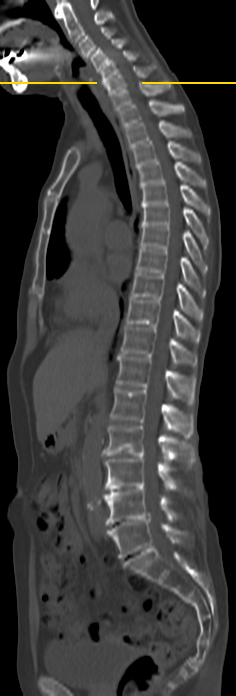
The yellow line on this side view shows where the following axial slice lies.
Level: C6.
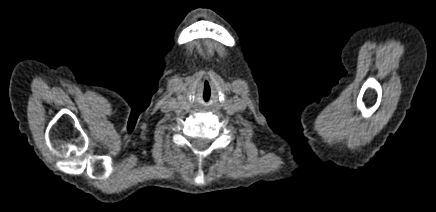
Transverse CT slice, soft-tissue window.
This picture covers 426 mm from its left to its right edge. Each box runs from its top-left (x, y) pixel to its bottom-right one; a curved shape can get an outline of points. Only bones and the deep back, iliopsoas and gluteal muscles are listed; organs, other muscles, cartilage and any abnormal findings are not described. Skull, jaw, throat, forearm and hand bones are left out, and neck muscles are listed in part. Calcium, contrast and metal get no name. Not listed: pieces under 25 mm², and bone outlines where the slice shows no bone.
C6 at (179, 115) to (225, 137). Part of C7: (196, 135) to (231, 157) and (173, 135) to (188, 145) and (196, 172) to (202, 182). The right clavicle is at (87, 156) to (113, 176). Left humerus at (357, 78) to (381, 118). The right humerus is at (45, 109) to (87, 158). The right scapula is at (58, 153) to (89, 174). Left paraspinal muscles (part) at (208, 153) to (237, 177). Right paraspinal muscles (part): (164, 150) to (192, 173).